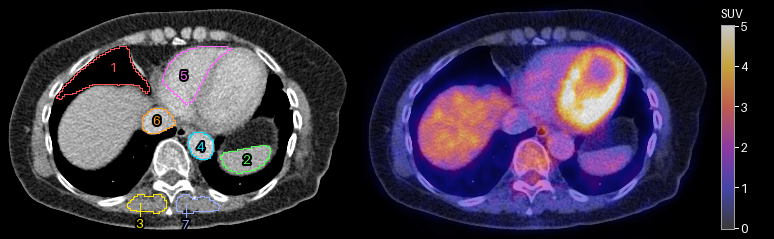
[18F]FDG PET/CT, transverse slice; left: CT; right: fused PET/CT.
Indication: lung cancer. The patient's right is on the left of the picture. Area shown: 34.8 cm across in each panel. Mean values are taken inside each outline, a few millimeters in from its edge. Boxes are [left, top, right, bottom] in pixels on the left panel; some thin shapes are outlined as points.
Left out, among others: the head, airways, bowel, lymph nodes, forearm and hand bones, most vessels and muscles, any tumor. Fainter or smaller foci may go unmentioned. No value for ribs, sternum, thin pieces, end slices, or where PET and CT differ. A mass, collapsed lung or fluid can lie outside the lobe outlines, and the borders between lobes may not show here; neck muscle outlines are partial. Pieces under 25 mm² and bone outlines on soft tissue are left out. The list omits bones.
Level of the lung bases and upper abdomen.
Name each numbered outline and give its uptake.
1: right middle lobe, SUVmean about 0.4
2: spleen, SUVmean about 1.6
3: right deep back muscles, SUVmean about 1.0
4: aorta, SUVmean about 1.9
5: right ventricle, SUVmean about 1.8
6: inferior vena cava, SUVmean about 1.6
7: left deep back muscles, SUVmean about 1.0
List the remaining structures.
Liver: [59, 86, 146, 167]; SUVmean about 3.0
Left lower lobe: outline 270,75 278,77 283,91 281,99 292,111 292,130 281,167 263,187 238,195 222,193 203,176 200,168 203,162 216,154 219,167 228,174 247,176 264,168 276,153 279,133 276,123 269,116 254,114 264,101 and [216, 137, 222, 148]; SUVmean about 0.8
Right lower lobe: outline 73,94 75,96 65,106 56,125 56,144 62,156 77,168 92,171 109,165 127,147 136,131 158,135 173,129 173,134 156,143 146,170 126,193 93,195 71,184 57,167 50,131 51,111 54,100; SUVmean about 0.9
Left upper lobe: [282, 94, 289, 104]
Myocardium: outline 234,48 250,49 263,60 267,71 266,87 249,116 229,127 211,127 197,114 194,99 211,66; SUVmean about 4.6
Right atrium: [156, 82, 186, 113]; SUVmean about 1.8
Left ventricle: [208, 55, 258, 114]; SUVmean about 3.3